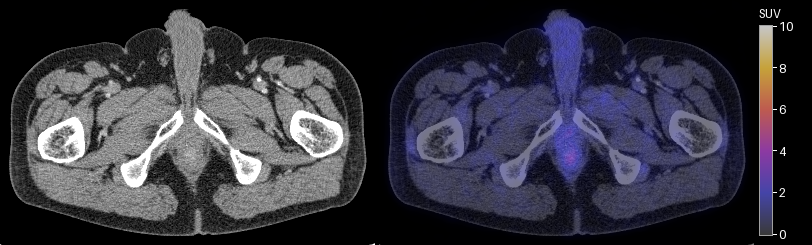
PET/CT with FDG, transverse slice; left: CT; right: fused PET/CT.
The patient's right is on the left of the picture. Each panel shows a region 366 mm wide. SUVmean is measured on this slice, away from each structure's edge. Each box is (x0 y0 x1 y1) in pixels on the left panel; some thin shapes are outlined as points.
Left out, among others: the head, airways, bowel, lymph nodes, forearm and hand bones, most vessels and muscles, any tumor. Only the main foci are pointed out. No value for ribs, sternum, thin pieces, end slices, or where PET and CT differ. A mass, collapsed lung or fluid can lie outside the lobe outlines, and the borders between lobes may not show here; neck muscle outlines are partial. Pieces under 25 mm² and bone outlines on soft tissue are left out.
The slice passes through the pelvis.
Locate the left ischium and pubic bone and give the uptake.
Outline 195,108 218,125 232,148 261,162 258,175 251,183 240,183 228,148 194,120; SUVmean about 0.7.
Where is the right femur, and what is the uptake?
At (37 117 84 163); SUVmean about 0.5.
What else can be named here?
Left femur: (290 110 343 157); SUVmean about 0.5
Left gluteus maximus: (217 159 341 217); SUVmean about 0.5
Right iliopsoas: (74 101 90 120); SUVmean about 1.1
Left iliopsoas: (277 92 299 114); SUVmean about 0.9
Right ischium and pubic bone: outline 179,110 182,123 151,150 142,183 139,186 126,183 120,167 142,155 160,127; SUVmean about 0.8
Right gluteus maximus: (32 162 174 217); SUVmean about 0.5